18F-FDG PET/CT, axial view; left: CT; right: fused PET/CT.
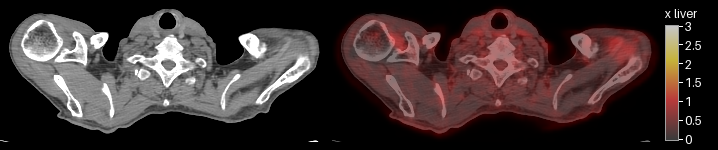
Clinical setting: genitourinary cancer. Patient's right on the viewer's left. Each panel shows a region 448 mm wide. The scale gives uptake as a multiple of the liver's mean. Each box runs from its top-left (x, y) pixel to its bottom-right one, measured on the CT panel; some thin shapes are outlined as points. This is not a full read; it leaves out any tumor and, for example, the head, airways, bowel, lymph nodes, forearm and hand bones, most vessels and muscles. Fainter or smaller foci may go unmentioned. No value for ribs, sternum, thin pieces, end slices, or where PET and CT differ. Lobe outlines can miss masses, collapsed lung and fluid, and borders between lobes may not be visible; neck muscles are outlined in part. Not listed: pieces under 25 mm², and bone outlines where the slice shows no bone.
Lower neck and top of the chest.
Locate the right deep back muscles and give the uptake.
At (141, 75) to (161, 98); mean uptake 0.4 times the liver's.
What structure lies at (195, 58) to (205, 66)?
Left rib.
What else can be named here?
Left clavicle: (239, 34) to (259, 57); mean uptake 0.4 times the liver's
Vertebrae (parts of three levels): (155, 37) to (183, 56) and (140, 54) to (196, 87) and (139, 69) to (149, 79) and (186, 78) to (194, 82) and (163, 100) to (168, 105); mean uptake 0.5 times the liver's
Right scapula: (54, 32) to (87, 64) and outline (54, 75) (59, 75) (64, 80) (70, 93) (80, 106) (81, 116) (74, 115) (69, 109) (68, 97) (54, 80) and (102, 85) to (113, 115); mean uptake 0.3 times the liver's
Left thyroid lobe: (179, 25) to (184, 38)
Left deep back muscles: (171, 78) to (192, 99); mean uptake 0.4 times the liver's
Left scapula: outline (295, 42) (304, 47) (307, 52) (306, 69) (293, 80) (277, 86) (263, 102) (257, 102) (260, 95) (294, 65) and (221, 73) to (241, 113) and (259, 41) to (270, 56); mean uptake 0.5 times the liver's
Right humerus: (22, 20) to (62, 61); mean uptake 0.3 times the liver's
Right clavicle: (90, 33) to (107, 48); mean uptake 0.3 times the liver's
Right thyroid lobe: (150, 24) to (158, 36)
Right ribs: (128, 55) to (143, 63) and (135, 70) to (138, 74)